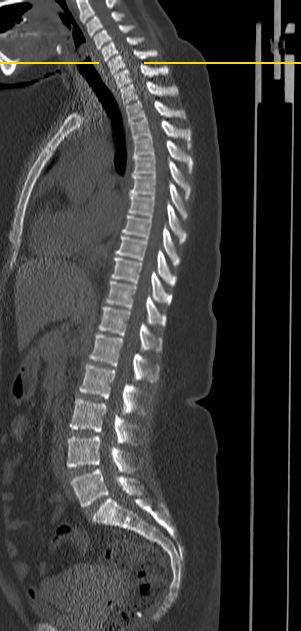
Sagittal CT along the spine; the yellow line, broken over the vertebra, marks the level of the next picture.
The line crosses the C6 vertebral body.
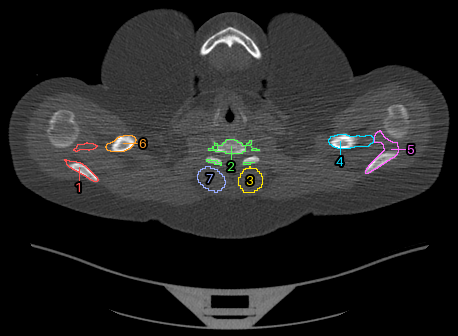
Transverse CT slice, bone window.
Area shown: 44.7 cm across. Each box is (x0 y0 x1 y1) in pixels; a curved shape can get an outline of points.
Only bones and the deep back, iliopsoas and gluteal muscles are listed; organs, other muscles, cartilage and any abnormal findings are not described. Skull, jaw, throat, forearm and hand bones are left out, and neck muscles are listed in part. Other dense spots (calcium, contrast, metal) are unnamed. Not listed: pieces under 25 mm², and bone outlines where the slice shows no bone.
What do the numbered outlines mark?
1: right scapula
2: C6
3: left paraspinal muscles (part)
4: left clavicle
5: left scapula
6: right clavicle
7: right paraspinal muscles (part)
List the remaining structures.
Part of C7: (243 156 257 161) and (208 157 221 161)
Left humerus: (380 104 411 141)
Right humerus: (46 109 80 151)